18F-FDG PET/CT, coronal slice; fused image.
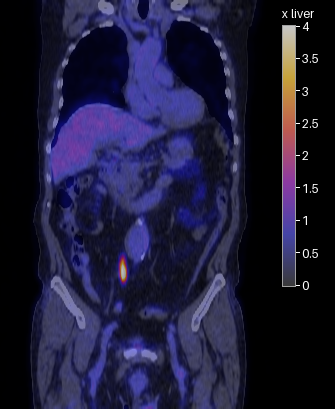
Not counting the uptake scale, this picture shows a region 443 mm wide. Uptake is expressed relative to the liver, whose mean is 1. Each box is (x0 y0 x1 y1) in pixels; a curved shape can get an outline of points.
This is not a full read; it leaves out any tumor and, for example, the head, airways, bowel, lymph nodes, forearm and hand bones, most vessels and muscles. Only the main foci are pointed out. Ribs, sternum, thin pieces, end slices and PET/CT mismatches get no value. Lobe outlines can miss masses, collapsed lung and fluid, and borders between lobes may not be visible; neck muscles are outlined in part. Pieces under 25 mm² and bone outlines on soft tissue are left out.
The plane lies in the middle of the trunk.
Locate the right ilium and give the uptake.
Outline 53,278 60,278 66,292 69,293 73,305 79,312 82,312 84,327 79,327 73,312 67,308 62,297 51,286; mean uptake 0.3 times the liver's.
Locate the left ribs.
At (177 16 189 21) and (201 25 206 30) and (215 41 220 46) and (221 53 225 58) and (224 69 228 77) and (226 87 229 99) and (229 109 232 121) and (234 134 237 143) and (233 162 236 171).
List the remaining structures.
Left gluteus medius: (216 293 232 339); mean uptake 0.2 times the liver's
Right gluteus minimus: (54 293 69 327)
Myocardium: outline 173,87 192,87 193,91 197,91 203,97 205,111 203,118 197,124 191,124 190,127 168,127 167,124 162,124 160,121 158,109 162,109 166,118 170,122 176,122 177,125 182,125 183,122 191,122 192,119 199,115 200,106 196,97 192,96 191,93 179,93 178,96 169,96 169,91 172,91; mean uptake 0.5 times the liver's
Left ilium: outline 216,275 222,275 223,286 214,293 208,308 201,315 197,330 192,330 193,315 206,299; mean uptake 0.4 times the liver's
Left external iliac or femoral vein: (167 331 177 364)
Portal and splenic vein: (109 150 127 164) and (146 159 157 164) and (138 165 143 171)
Left gluteus minimus: (204 300 217 339); mean uptake 0.2 times the liver's
Left pubic bone near the pubic tubercle: (142 350 156 358)
Left clavicle: (171 0 187 8)
Right external iliac or femoral vein: (98 328 110 364)
Left external iliac or femoral artery: (169 325 174 333)
Pancreas: (116 162 144 199) and (161 153 184 168); mean uptake 0.6 times the liver's
Stomach: (167 137 193 158); mean uptake 0.6 times the liver's
Left lower lobe: (226 125 233 136)
Right ribs: (100 22 111 27) and (83 31 88 36) and (70 44 74 52) and (62 59 67 68) and (58 81 61 86) and (59 97 62 108) and (53 119 57 127) and (47 144 50 152) and (47 175 50 180)
Left iliopsoas: outline 208,284 209,289 205,299 195,309 190,318 190,330 197,337 203,356 200,367 197,368 197,371 194,371 178,339 177,325 182,312 200,296 200,293 204,292; mean uptake 0.3 times the liver's
Right external iliac artery: (108 325 113 327)
Aorta: (134 41 163 102) and (127 222 148 258); mean uptake 0.8 times the liver's
Urinary bladder: (131 337 140 342)
Pulmonary artery: (154 66 171 86); mean uptake 0.8 times the liver's
Right middle lobe: (62 78 124 105); mean uptake 0.3 times the liver's
Right thyroid lobe: (128 0 140 21)
Gallbladder: (97 162 101 164)
Left ventricle: (158 94 199 124); mean uptake 0.7 times the liver's
Right upper lobe: (64 28 127 83); mean uptake 0.2 times the liver's
Right pubic bone near the pubic tubercle: (124 350 135 358)
Liver: (51 103 166 183); mean uptake on this slice 1.0 times the whole liver's mean
Right lower lobe: outline 72,100 106,100 106,102 84,102 83,105 78,105 71,112 71,115 67,116 66,121 59,125 55,143 53,143 62,106 64,103 71,103 and (111 103 115 105)
Left upper lobe: (167 22 230 127); mean uptake 0.2 times the liver's
Right atrium: (125 84 155 118); mean uptake 0.8 times the liver's
Left thyroid lobe: (147 9 154 21)
Right gluteus medius: (43 303 54 339)
Right iliopsoas: (72 293 100 371); mean uptake 0.4 times the liver's
Right clavicle: (99 0 113 15)
There is also increased uptake at (119 256 126 280) (peak above 4 times the liver's mean, the top of the scale), outside the named organs.